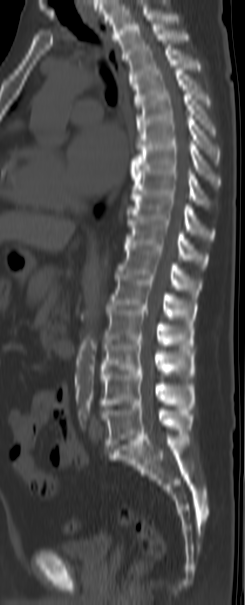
Sagittal CT following the curve of the spine, bone window.
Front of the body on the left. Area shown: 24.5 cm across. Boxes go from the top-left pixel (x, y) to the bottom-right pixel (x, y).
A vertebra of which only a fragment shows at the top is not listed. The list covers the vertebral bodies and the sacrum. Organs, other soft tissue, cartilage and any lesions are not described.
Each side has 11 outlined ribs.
Levels are numbered from the top of the neck down, with 7 cervical, then 12 thoracic (whether or not they carry ribs), then lumbar. Counted this way, this spine has four lumbar vertebrae, the last being L4. Other ways of numbering can give other names.
Vertebral bodies, top to bottom:
C7: (98, 0) to (120, 19) (cut by the top edge)
T1: (113, 13) to (135, 34)
T2: (118, 30) to (143, 51)
T3: (128, 50) to (154, 74)
T4: (132, 73) to (163, 94)
T5: (140, 95) to (171, 119)
T6: (138, 120) to (172, 144)
T7: (137, 145) to (176, 169)
T8: (134, 170) to (176, 194)
T9: (130, 195) to (172, 219)
T10: (127, 220) to (165, 245)
T11: (123, 250) to (160, 274)
T12: (114, 280) to (150, 304)
L1: (106, 310) to (143, 339)
L2: (103, 345) to (140, 369)
L3: (104, 375) to (141, 404)
L4: (106, 405) to (142, 444)
Sacrum and coccyx: (111, 430) to (208, 589)